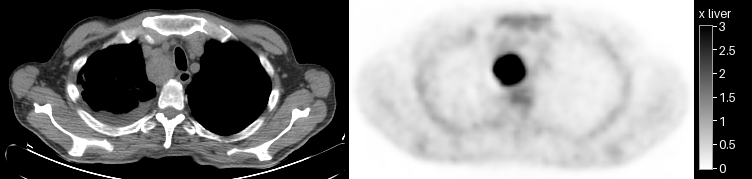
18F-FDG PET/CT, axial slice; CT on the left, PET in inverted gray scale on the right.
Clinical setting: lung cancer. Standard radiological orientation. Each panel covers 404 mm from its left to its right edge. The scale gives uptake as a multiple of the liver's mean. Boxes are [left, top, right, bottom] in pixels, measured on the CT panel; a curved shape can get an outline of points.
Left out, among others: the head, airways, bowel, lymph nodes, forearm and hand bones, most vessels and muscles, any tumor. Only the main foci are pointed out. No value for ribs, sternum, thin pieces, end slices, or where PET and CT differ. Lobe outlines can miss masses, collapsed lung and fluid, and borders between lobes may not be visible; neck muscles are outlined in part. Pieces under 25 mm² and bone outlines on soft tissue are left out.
The slice passes through the chest.
The left upper lobe is at [186, 41, 269, 135], mean uptake 0.2 times the liver's. Right upper lobe, [78, 43, 154, 113], mean uptake 0.3 times the liver's. The left deep back muscles are at [174, 127, 194, 145], mean uptake 0.5 times the liver's. Right deep back muscles [142, 125, 163, 143]: mean uptake 0.5 times the liver's. Right clavicle at [145, 34, 153, 42]. Left scapula at outline 295,108 309,108 309,111 305,116 297,118 270,145 269,159 260,159 251,151 228,152 235,147 248,148 274,138 288,126. The right scapula is at outline 35,103 49,104 54,120 64,129 83,137 104,138 111,147 108,149 89,144 80,155 70,154 71,138 46,113 36,111, mean uptake 0.7 times the liver's. Sternum: [143, 15, 204, 35]. Vertebrae (parts of three levels), [169, 81, 177, 84] and [158, 86, 183, 109] and outline 157,115 168,121 183,117 172,129 168,147 164,146 166,130 157,119 and [141, 122, 154, 131] and [185, 123, 194, 133], mean uptake 1.6 times the liver's. The right ribs are at [123, 35, 130, 42] and [73, 58, 85, 70] and [69, 85, 78, 100] and outline 154,110 137,130 115,136 93,128 80,114 83,111 109,128 123,128. Left ribs at [260, 57, 272, 74] and [268, 91, 277, 109] and [192, 120, 220, 140] and outline 255,121 259,121 260,123 250,134 237,140 227,141.
Focal uptake in the chest, near the midline, next to the right upper lobe and the spine, at [143, 51, 178, 87]: peak over 3 x liver, where the scale ends.